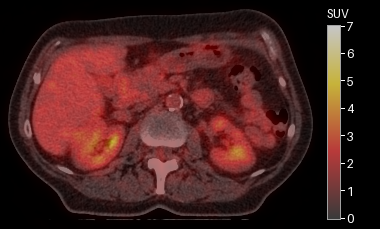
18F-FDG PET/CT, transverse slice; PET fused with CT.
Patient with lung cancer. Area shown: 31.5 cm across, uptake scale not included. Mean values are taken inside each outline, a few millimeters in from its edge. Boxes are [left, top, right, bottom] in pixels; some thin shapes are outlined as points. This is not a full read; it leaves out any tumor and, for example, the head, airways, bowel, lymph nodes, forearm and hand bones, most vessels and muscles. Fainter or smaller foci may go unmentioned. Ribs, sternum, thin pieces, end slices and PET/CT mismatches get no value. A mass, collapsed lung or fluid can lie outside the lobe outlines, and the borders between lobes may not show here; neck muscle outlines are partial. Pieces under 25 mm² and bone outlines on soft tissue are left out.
The slice passes through the abdomen.
Anatomy and uptake:
- Gallbladder: [94, 74, 112, 94]
- Left kidney: [208, 117, 255, 171]; mean SUV 2.7
- Right kidney: [70, 117, 124, 170]; mean SUV 2.8
- Liver: [33, 45, 126, 154]; mean SUV 2.3
- Pancreas: [130, 68, 166, 99]; mean SUV 1.6
- Stomach with its contents: [159, 43, 230, 71]; mean SUV 1.4
- Aorta: [165, 92, 183, 108]; mean SUV 1.6
- IVC: [134, 98, 147, 110]
- Left paraspinal muscles: [167, 168, 233, 201]; mean SUV 0.7
- Right paraspinal muscles: [84, 166, 153, 199]; mean SUV 0.7
- Left psoas muscle: [188, 129, 200, 156]
- Right psoas muscle: [124, 128, 137, 151]
- Vertebra: [142, 138, 181, 145] and [148, 158, 177, 193]
- Right ribs: [34, 72, 40, 82] and [25, 120, 30, 136] and [57, 166, 72, 173]
- Left ribs: [279, 78, 284, 84] and [288, 125, 294, 136] and [253, 169, 264, 175]
Increased uptake in or close to the right kidney lies at [109, 137, 116, 146]; SUV up to 4.8 here.